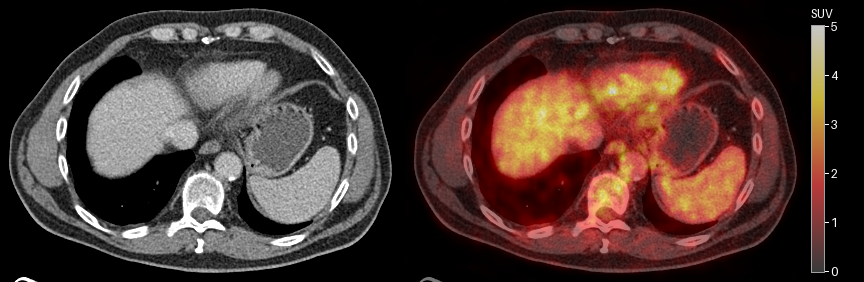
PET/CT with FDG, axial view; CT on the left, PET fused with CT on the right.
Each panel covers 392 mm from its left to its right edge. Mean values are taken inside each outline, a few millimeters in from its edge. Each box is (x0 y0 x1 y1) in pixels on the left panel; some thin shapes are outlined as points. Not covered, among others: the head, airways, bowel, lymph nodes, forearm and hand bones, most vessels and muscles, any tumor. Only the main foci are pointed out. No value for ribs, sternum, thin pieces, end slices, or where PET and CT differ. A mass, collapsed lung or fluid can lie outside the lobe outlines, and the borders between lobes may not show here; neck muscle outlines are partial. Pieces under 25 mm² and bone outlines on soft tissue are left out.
Lower chest and upper abdomen.
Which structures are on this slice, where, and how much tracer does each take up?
The liver is at (87 77 185 175), SUVmean 3.0. Left lower lobe: outline 243,187 249,202 261,216 277,224 308,224 286,233 254,229 240,213 238,196. The right lower lobe is at outline 118,77 125,78 118,79 104,90 86,116 85,152 92,170 106,179 123,179 145,167 155,156 181,151 191,151 194,156 180,173 173,192 159,212 142,223 113,224 93,213 75,189 67,158 70,114 78,94 94,93, SUVmean 0.8. The right middle lobe is at (80 57 139 95), SUVmean 0.5. Spleen (249 147 339 223): SUVmean 2.5. Stomach (246 103 313 176): SUVmean 1.0. Myocardium (247 68 282 101): peak SUV 4.5 in this picture. Right ventricle (187 59 263 107): SUVmean 2.7. Aorta (214 151 242 179): SUVmean 2.1. The inferior vena cava is at (163 119 197 149), SUVmean 2.2. Left deep back muscles (206 233 263 256): SUVmean 0.9. Right deep back muscles (138 231 194 250): SUVmean 1.1. Vertebrae (parts of two levels) (166 173 225 235) and (195 239 202 252): SUVmean 2.7. The right ribs are at (63 79 79 104) and (57 119 65 141) and (60 156 66 181) and (77 207 109 232) and (124 227 148 236). The left ribs are at (315 54 333 75) and (347 99 357 119) and (349 134 356 153) and (331 180 346 210) and (270 236 302 244).